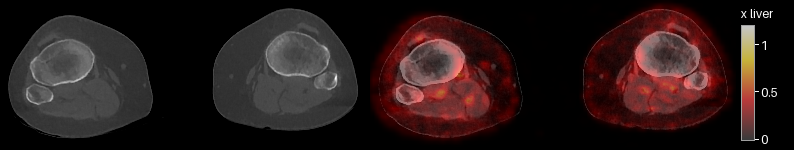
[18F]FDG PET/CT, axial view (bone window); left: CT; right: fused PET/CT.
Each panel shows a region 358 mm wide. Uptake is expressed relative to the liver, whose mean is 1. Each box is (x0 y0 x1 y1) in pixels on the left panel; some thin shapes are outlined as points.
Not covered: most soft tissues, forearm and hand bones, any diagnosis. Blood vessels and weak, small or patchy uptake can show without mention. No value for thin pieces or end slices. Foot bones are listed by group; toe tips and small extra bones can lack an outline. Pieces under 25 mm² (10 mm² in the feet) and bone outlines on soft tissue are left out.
Knee region.
Left fibula, (314 71 338 89), mean uptake 0.2 times the liver's. Right fibula (25 84 52 104): mean uptake 0.2 times the liver's. The left tibia is at (266 30 330 77), mean uptake 0.1 times the liver's. Right tibia, (30 39 93 86), mean uptake 0.1 times the liver's.